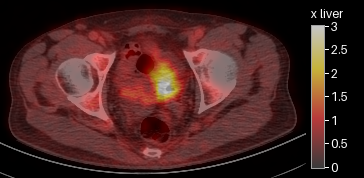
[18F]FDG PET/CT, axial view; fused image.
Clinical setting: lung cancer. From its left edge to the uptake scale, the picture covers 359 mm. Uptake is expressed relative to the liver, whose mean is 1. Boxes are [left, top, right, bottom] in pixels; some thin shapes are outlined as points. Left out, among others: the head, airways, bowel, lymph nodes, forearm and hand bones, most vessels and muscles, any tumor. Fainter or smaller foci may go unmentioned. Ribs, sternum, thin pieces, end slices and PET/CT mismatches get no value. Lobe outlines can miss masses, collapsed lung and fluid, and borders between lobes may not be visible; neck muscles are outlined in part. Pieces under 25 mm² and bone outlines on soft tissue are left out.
Pelvic level.
[{"structure": "left external iliac or femoral artery", "location": "[195, 29, 203, 38]"}, {"structure": "right external iliac or femoral artery", "location": "[89, 32, 96, 39]"}, {"structure": "left external iliac or femoral vein", "location": "[188, 35, 196, 46]"}, {"structure": "right external iliac or femoral vein", "location": "[98, 37, 104, 45]"}, {"structure": "left gluteus maximus", "location": "[175, 99, 269, 158]", "uptake": "about 0.4 x liver"}, {"structure": "right gluteus maximus", "location": "outline 33,112 52,115 89,128 126,148 135,159 133,162 126,162 61,142 31,123 30,116", "uptake": "about 0.4 x liver"}, {"structure": "left gluteus medius", "location": "[247, 52, 276, 101]", "uptake": "about 0.4 x liver"}, {"structure": "right gluteus medius", "location": "[19, 69, 46, 109]", "uptake": "about 0.5 x liver"}, {"structure": "left gluteus minimus", "location": "[234, 47, 257, 96]", "uptake": "about 0.4 x liver"}, {"structure": "right gluteus minimus", "location": "[40, 78, 65, 104]"}, {"structure": "left iliopsoas muscle", "location": "[200, 27, 238, 48]", "uptake": "about 0.4 x liver"}, {"structure": "right iliopsoas muscle", "location": "[59, 34, 94, 52]", "uptake": "about 0.5 x liver"}, {"structure": "left iliac bone and acetabulum", "location": "[185, 49, 235, 112]", "uptake": "about 0.6 x liver"}, {"structure": "right pelvic bone around the acetabulum", "location": "[68, 53, 114, 120]", "uptake": "about 0.8 x liver"}, {"structure": "coccyx or lowest sacrum", "location": "[143, 149, 161, 156]"}, {"structure": "left femur", "location": "[208, 56, 236, 84]", "uptake": "about 0.2 x liver"}, {"structure": "right femur", "location": "[56, 58, 92, 97]", "uptake": "about 0.3 x liver"}]
There is also increased uptake at [154, 68, 176, 98] (peak above the display maximum of 3 x liver).